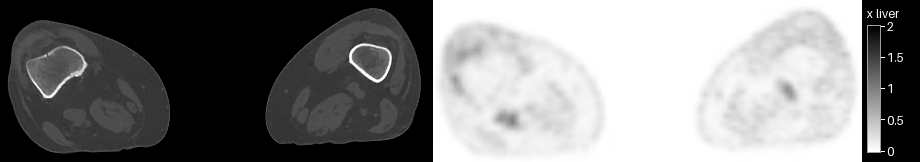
[18F]FDG PET/CT, axial view (bone window); CT on the left, PET in inverted gray scale on the right.
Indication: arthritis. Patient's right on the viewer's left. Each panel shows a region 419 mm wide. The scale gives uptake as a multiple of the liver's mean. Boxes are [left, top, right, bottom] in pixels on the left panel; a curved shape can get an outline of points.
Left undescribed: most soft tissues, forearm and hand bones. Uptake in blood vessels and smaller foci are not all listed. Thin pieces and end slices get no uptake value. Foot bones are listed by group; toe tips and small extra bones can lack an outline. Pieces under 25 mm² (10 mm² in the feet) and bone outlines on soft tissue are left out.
Thighs.
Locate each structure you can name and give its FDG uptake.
The left femur is at [349, 42, 392, 82], mean uptake 0.1 times the liver's. Right femur [26, 45, 87, 98]: mean uptake 0.2 times the liver's.